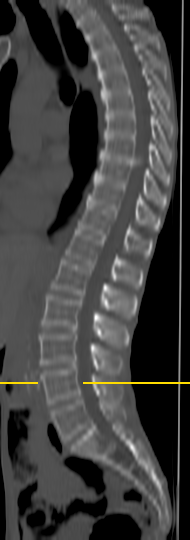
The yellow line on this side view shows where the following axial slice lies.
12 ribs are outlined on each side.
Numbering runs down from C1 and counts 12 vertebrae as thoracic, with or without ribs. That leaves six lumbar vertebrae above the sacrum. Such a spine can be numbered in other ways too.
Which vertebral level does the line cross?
The slice is at L5.
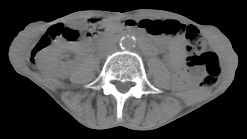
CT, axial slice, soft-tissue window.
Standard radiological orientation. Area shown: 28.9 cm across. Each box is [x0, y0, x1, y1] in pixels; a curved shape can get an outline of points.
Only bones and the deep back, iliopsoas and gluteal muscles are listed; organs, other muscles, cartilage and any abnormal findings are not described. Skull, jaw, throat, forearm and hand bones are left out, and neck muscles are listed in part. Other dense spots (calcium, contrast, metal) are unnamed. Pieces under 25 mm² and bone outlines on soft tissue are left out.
L5: outline 121,52 133,53 139,57 145,78 159,92 127,97 118,117 117,98 112,93 105,93 101,87 87,86 98,78 107,60. Left paraspinal muscles at [126, 97, 178, 128]. The right paraspinal muscles are at [65, 92, 115, 127]. The left psoas muscle is at [148, 59, 169, 87]. Right psoas muscle: [72, 55, 100, 82].